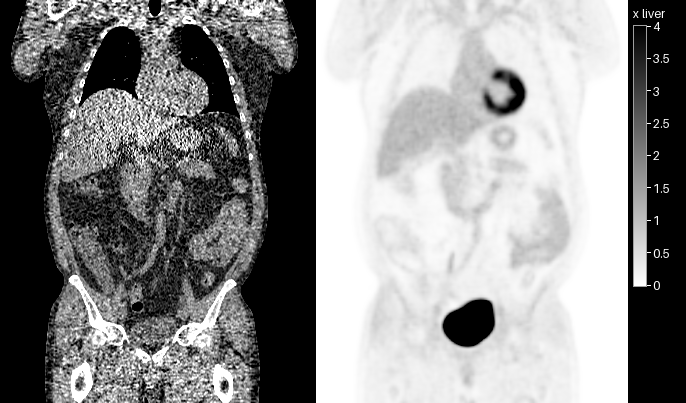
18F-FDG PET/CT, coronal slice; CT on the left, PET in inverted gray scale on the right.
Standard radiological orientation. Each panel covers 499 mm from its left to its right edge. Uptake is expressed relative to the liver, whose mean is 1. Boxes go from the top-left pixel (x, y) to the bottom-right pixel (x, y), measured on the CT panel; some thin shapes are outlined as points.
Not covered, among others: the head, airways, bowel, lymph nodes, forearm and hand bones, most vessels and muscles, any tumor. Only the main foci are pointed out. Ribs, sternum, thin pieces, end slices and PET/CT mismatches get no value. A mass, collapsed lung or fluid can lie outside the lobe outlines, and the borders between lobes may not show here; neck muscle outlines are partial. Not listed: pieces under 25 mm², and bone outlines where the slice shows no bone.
The plane lies in the middle of the trunk.
Bladder, (131, 317) to (174, 343), peak above the display maximum of 4 x liver. Liver (61, 91) to (179, 184): mean uptake on this slice 1.0 times the whole liver's mean. The lower lobe of the left lung is at (203, 106) to (238, 116). The lower lobe of the right lung is at outline (85, 88) (104, 88) (103, 90) (89, 94) (88, 97) (80, 105) (82, 94) (84, 93) and (127, 92) to (135, 97). The middle lobe of the right lung is at (84, 67) to (138, 93), about 0.2 x liver. Upper lobe of the left lung (181, 26) to (233, 107): about 0.2 x liver. The upper lobe of the right lung is at (90, 28) to (139, 69), about 0.2 x liver. The pancreas is at (178, 160) to (214, 178) and (133, 170) to (150, 203), about 0.6 x liver. Spleen: (219, 129) to (237, 157). The stomach with its contents is at (170, 129) to (201, 153), about 0.8 x liver. The left lobe of the thyroid is at (161, 6) to (166, 14). Right lobe of the thyroid: (142, 3) to (148, 14). Heart muscle outline (184, 70) (199, 73) (208, 86) (208, 102) (203, 109) (194, 115) (177, 115) (167, 106) (165, 91) (168, 92) (173, 105) (181, 110) (190, 110) (201, 102) (203, 88) (194, 75) (175, 77) (176, 73): about 3.4 x liver. Right atrium (136, 69) to (164, 106): about 0.9 x liver. Left ventricle (165, 76) to (202, 109): about 1.8 x liver. Aorta, (145, 40) to (168, 83) and (155, 214) to (165, 244), about 0.9 x liver. Left iliac artery at (180, 297) to (184, 308). Right iliac artery: outline (153, 245) (156, 245) (156, 250) (152, 263) (146, 270) (140, 273) (141, 268) (151, 253) (151, 248) and (118, 302) to (124, 308). The left iliac vein is at (178, 305) to (186, 318). Right iliac vein at (118, 308) to (125, 320). The portal or splenic vein is at (132, 151) to (149, 170) and (175, 163) to (180, 168). The pulmonary artery is at (165, 56) to (177, 68), about 0.9 x liver. Left gluteus medius, (226, 297) to (246, 333), about 0.4 x liver. Right gluteus medius (55, 295) to (72, 338): about 0.6 x liver. The left gluteus minimus is at (219, 295) to (233, 336), about 0.3 x liver. The right gluteus minimus is at (71, 287) to (84, 324), about 0.4 x liver. The left iliopsoas muscle is at (184, 281) to (223, 320) and (214, 340) to (221, 351), about 0.4 x liver. The right iliopsoas muscle is at (84, 284) to (119, 321), about 0.3 x liver. The left iliac bone, acetabulum and pubis are at outline (228, 280) (234, 281) (234, 285) (222, 297) (215, 323) (210, 326) (200, 327) (192, 343) (181, 345) (175, 340) (166, 349) (159, 361) (154, 362) (151, 360) (154, 352) (169, 345) (181, 325) (190, 324) (191, 322) (195, 324) (202, 323) (212, 303) (221, 294) (223, 286), about 0.6 x liver. Right iliac bone, acetabulum and superior pubic ramus outline (73, 274) (78, 277) (84, 291) (91, 297) (102, 320) (111, 324) (121, 325) (129, 343) (126, 340) (121, 345) (110, 343) (97, 327) (89, 323) (89, 314) (83, 297) (69, 280): about 0.6 x liver. Right pubis at (134, 347) to (149, 361). Left clavicle at (198, 0) to (206, 3). Right clavicle at (111, 0) to (119, 2) and (136, 19) to (139, 24). Left femur (212, 363) to (232, 402) and (195, 331) to (210, 346): about 0.3 x liver. Right femur, (70, 361) to (92, 402) and (91, 330) to (105, 345), about 0.3 x liver. The left humerus is at (235, 0) to (264, 15), about 0.4 x liver. Right humerus (46, 0) to (75, 20): about 0.3 x liver. The left scapula is at (219, 0) to (226, 3). Right ribs at (115, 19) to (126, 25) and (101, 31) to (105, 37) and (90, 50) to (95, 56) and (85, 63) to (89, 71) and (79, 79) to (84, 85) and (74, 95) to (79, 102) and (71, 110) to (74, 116) and (64, 129) to (68, 135) and (59, 152) to (61, 159). Left ribs at (183, 16) to (194, 24) and (202, 26) to (208, 34) and (216, 45) to (221, 50) and (223, 59) to (227, 66) and (228, 76) to (233, 84) and (233, 95) to (238, 102) and (240, 113) to (243, 119) and (245, 130) to (249, 138) and (249, 154) to (251, 159).
On PET there is increased uptake at (126, 299) to (178, 346), in or next to the bladder (peak above the display maximum of 4 x liver). The bladder's area of uptake on PET is larger than its outline on the CT.